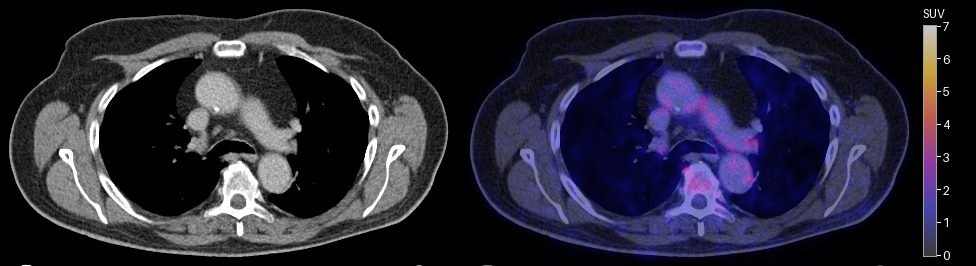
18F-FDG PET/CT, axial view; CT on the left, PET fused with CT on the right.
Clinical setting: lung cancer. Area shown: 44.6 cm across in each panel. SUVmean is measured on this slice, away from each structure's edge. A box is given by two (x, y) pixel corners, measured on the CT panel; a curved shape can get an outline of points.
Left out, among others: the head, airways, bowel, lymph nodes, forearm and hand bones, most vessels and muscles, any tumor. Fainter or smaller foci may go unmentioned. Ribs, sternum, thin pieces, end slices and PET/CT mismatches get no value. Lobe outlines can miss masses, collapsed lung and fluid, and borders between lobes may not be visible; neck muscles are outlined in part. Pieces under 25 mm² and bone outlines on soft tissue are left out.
The slice passes through the chest.
| Structure | Location | Uptake |
|---|---|---|
| left lower lobe | (269, 160)-(355, 218) | SUVmean 0.7 |
| right lower lobe | (117, 165)-(219, 215) | SUVmean 0.6 |
| left upper lobe | (277, 56)-(368, 173) | SUVmean 0.6 |
| right upper lobe | (100, 59)-(221, 182) | SUVmean 0.6 |
| aorta | (196, 74)-(241, 112) and (257, 153)-(290, 193) | SUVmean 1.6 |
| pulmonary artery | (245, 99)-(287, 150) | SUVmean 1.5 |
| left deep back muscles | (245, 217)-(279, 236) | SUVmean 0.9 |
| right deep back muscles | (191, 216)-(233, 235) | SUVmean 1.0 |
| left scapula | outline (395, 145) (402, 145) (404, 148) (389, 164) (386, 185) (380, 197) (374, 206) (364, 214) (384, 185) (387, 157) (390, 149) | - |
| right scapula | outline (61, 149) (71, 151) (77, 180) (89, 199) (99, 206) (105, 222) (80, 191) (72, 168) (60, 156) | - |
| sternum | (214, 41)-(244, 55) | - |
| vertebrae (parts of two levels) | outline (232, 165) (250, 171) (256, 182) (253, 201) (271, 214) (271, 221) (251, 212) (239, 218) (227, 212) (206, 218) (206, 211) (223, 203) (225, 174) and (237, 222)-(242, 235) | SUVmean 2.4 |
| right ribs | (132, 60)-(164, 81) and (99, 87)-(116, 110) and (91, 123)-(98, 153) and outline (100, 176) (104, 176) (113, 183) (135, 213) (150, 221) (134, 216) (120, 206) (105, 189) | - |
| left ribs | (299, 53)-(327, 72) and (351, 79)-(365, 99) and (369, 107)-(378, 126) and (362, 139)-(376, 179) and (257, 192)-(261, 200) | - |